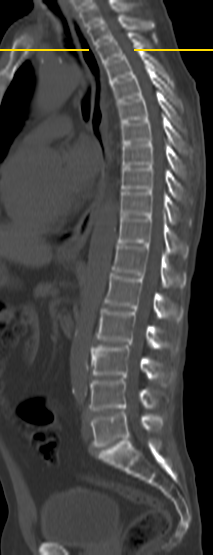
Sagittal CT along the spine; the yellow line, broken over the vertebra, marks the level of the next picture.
The line runs through the body of T3.
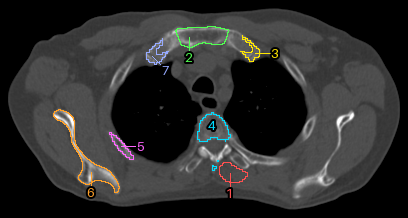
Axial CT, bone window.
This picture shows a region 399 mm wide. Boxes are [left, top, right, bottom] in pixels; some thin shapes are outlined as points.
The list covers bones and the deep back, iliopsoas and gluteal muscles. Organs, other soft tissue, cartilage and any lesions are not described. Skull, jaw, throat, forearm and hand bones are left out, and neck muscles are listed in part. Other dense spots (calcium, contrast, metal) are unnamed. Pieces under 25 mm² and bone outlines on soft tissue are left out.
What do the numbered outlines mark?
1: left deep back muscles
2: sternum
3: left 1st rib
4: T3 vertebra
5: right 3rd rib
6: right scapula
7: right 1st rib
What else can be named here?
Part of T4: [199, 145, 230, 161] and [229, 154, 248, 168] and [186, 157, 201, 171]
Left 2nd rib: [283, 57, 305, 85]
Left 3rd rib: [302, 115, 315, 141]
Left 4th rib: outline 231,136 240,146 253,154 282,158 284,161 281,164 250,163 232,146
Right 2nd rib: outline 131,57 133,57 131,58 131,64 124,79 112,93 109,91 109,86 115,72
Right 4th rib: [188, 144, 196, 158]
Left scapula: outline 350,111 354,117 343,126 340,146 327,167 327,174 333,181 326,186 306,187 301,196 296,197 295,184 318,172 335,150 338,141 336,119
Right deep back muscles: [180, 162, 210, 182]